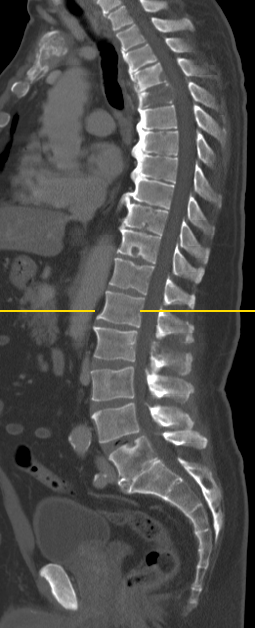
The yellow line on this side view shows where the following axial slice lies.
The line crosses the L1 vertebral body.
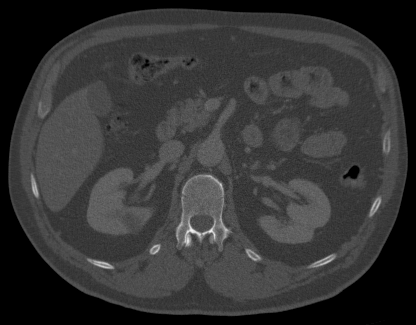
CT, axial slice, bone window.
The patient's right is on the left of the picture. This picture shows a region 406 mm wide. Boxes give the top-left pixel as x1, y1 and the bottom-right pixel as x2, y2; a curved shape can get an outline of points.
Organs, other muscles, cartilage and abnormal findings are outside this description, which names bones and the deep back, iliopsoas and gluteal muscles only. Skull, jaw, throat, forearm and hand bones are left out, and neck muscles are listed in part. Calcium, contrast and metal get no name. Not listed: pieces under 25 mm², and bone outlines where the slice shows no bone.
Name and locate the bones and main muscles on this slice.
[{"structure": "part of T12", "location": "x1=186 y1=235 x2=191 y2=246 and x1=209 y1=237 x2=213 y2=243"}, {"structure": "L1 vertebra", "location": "x1=175 y1=175 x2=227 y2=249"}, {"structure": "left 9th rib", "location": "x1=384 y1=132 x2=389 y2=154"}, {"structure": "left 10th rib", "location": "x1=370 y1=198 x2=380 y2=217"}, {"structure": "left 11th rib", "location": "x1=307 y1=255 x2=335 y2=268"}, {"structure": "left 12th rib", "location": "x1=245 y1=249 x2=260 y2=260"}, {"structure": "right 9th rib", "location": "x1=37 y1=102 x2=49 y2=117"}, {"structure": "right 10th rib", "location": "x1=31 y1=175 x2=38 y2=197"}, {"structure": "right 11th rib", "location": "x1=88 y1=259 x2=113 y2=269"}, {"structure": "right 12th rib", "location": "x1=149 y1=244 x2=160 y2=254"}, {"structure": "left deep back muscles", "location": "x1=208 y1=244 x2=284 y2=295"}, {"structure": "right deep back muscles", "location": "x1=117 y1=247 x2=192 y2=294"}, {"structure": "right psoas", "location": "x1=170 y1=205 x2=176 y2=220"}]